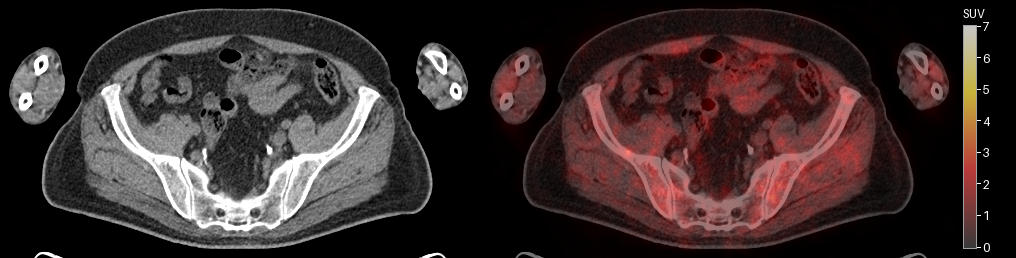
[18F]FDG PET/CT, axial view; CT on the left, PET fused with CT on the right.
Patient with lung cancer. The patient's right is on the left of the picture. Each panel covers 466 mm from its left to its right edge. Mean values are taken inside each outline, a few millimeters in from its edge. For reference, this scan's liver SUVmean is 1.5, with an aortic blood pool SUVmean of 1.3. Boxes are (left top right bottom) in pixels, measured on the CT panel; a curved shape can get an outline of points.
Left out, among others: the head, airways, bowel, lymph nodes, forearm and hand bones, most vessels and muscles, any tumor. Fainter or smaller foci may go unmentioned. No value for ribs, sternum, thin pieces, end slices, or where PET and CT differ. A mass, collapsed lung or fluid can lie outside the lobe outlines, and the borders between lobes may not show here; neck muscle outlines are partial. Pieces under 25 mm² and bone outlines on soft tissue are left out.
Pelvic level.
The left iliac artery is at (282 119 290 128). Right iliac artery: (181 115 190 123). Left iliac vein: (273 130 286 146). Right iliac vein: (187 123 200 134). Left gluteus maximus outline 375,178 380,178 383,185 371,197 325,215 304,228 285,229 291,220 318,201: SUVmean 1.0. Right gluteus maximus, outline 88,176 106,179 172,210 189,221 195,231 181,231 132,206 107,199 90,185, SUVmean 0.8. Left gluteus medius, outline 382,113 389,115 392,123 391,143 383,165 311,197 311,189 322,175 367,142, SUVmean 1.5. Right gluteus medius, outline 87,121 97,127 114,152 155,176 163,187 161,195 147,194 123,180 94,172 88,166 82,148 82,127, SUVmean 0.9. The left gluteus minimus is at outline 372,118 374,118 374,125 363,145 346,157 333,162 335,156 352,145. Right gluteus minimus outline 99,104 104,107 113,132 141,162 114,149 105,140 96,112: SUVmean 1.0. Left iliopsoas (287 96 358 152): SUVmean 1.1. Right iliopsoas, (124 106 187 154), SUVmean 1.1. Left ilium, outline 362,86 377,92 378,97 367,112 357,137 318,170 301,205 285,219 282,201 293,169 291,161 302,153 323,152 344,134 358,114 359,87, SUVmean 1.8. The right ilium is at outline 113,84 120,86 118,102 133,137 159,155 178,158 189,189 190,211 187,217 171,205 154,167 146,158 131,151 114,129 102,95 102,90, SUVmean 1.6. The sacrum is at (181 163 290 231), SUVmean 1.3.